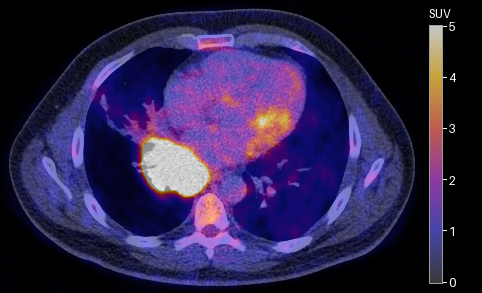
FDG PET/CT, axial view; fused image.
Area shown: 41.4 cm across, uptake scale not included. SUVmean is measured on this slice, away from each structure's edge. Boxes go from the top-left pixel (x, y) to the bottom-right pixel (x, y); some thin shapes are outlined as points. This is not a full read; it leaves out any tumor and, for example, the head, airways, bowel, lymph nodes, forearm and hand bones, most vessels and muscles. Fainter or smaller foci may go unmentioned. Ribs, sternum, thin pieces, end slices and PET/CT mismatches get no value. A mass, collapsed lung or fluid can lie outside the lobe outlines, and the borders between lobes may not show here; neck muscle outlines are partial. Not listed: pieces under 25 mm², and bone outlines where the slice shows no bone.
Chest.
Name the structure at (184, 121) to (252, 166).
Left atrium, SUVmean 1.9.
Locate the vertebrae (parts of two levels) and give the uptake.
At (195, 193) to (227, 229) and (175, 234) to (244, 249) and (207, 249) to (212, 257); SUVmean 2.7.
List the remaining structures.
Right scapula: (43, 157) to (70, 196)
Right ribs: (93, 55) to (129, 86) and (73, 129) to (83, 166) and (85, 195) to (107, 226) and (128, 237) to (160, 246)
Right lower lobe: (84, 129) to (188, 235); SUVmean 0.4
Left scapula: (365, 159) to (382, 186)
Right middle lobe: outline (158, 47) (191, 52) (167, 75) (161, 86) (160, 103) (154, 95) (143, 90) (141, 94) (145, 95) (137, 109) (129, 107) (125, 111) (121, 105) (112, 108) (108, 100) (111, 91) (103, 87) (97, 99) (103, 116) (97, 114) (103, 125) (114, 132) (101, 128) (85, 132) (88, 111) (102, 83) (116, 69) (145, 50) and (114, 116) to (127, 126); SUVmean 0.6
Sternum: (195, 34) to (234, 48)
Right ventricle: (190, 50) to (277, 100); SUVmean 1.5
Left ventricle: (219, 72) to (295, 143); SUVmean 2.4
Right deep back muscles: (159, 244) to (204, 266); SUVmean 0.9
Left deep back muscles: (215, 246) to (261, 268); SUVmean 1.1
Aorta: (221, 175) to (246, 203); SUVmean 1.5
Left lower lobe: (233, 137) to (348, 239) and (242, 173) to (250, 180); SUVmean 1.0
Myocardium: outline (282, 61) (295, 64) (303, 73) (306, 103) (297, 125) (283, 140) (271, 148) (255, 151) (253, 144) (280, 129) (292, 112) (296, 100) (292, 75) (276, 72) (246, 102) (222, 100) (255, 73); SUVmean 2.0
Right atrium: (161, 75) to (207, 128); SUVmean 1.6
Left ribs: (291, 41) to (312, 56) and (350, 117) to (358, 157) and (327, 189) to (349, 223) and (273, 237) to (309, 251)
Left upper lobe: (287, 49) to (348, 149); SUVmean 0.9
An area of increased uptake lies in the chest, right of the midline, covering (139, 133) to (211, 197); peak above SUV 5, the top of the scale.